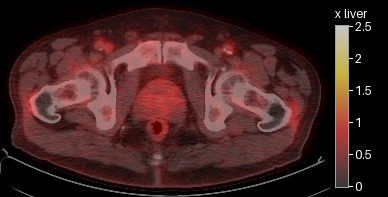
18F-FDG PET/CT, axial view; fused image.
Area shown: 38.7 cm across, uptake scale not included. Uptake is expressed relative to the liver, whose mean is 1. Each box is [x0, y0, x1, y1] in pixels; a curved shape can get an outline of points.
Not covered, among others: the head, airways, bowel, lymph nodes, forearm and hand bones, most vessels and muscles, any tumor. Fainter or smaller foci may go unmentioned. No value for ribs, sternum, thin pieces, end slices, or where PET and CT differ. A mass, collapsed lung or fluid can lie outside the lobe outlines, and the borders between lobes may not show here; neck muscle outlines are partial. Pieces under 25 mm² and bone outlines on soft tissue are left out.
Pelvis.
Urinary bladder: [153, 66, 168, 74]. The left femoral artery is at [223, 45, 232, 53]. Right femoral artery: [94, 42, 103, 50]. The left femoral vein is at [214, 48, 221, 56]. Right femoral vein at [104, 43, 112, 52]. The left gluteus maximus is at [172, 131, 292, 169], mean uptake 0.2 times the liver's. Right gluteus maximus, [25, 122, 141, 170], mean uptake 0.3 times the liver's. The left iliopsoas is at [240, 53, 267, 86], mean uptake 0.3 times the liver's. Right iliopsoas, [60, 47, 86, 69], mean uptake 0.4 times the liver's. The left acetabulum and ischium are at [204, 75, 232, 131], mean uptake 0.4 times the liver's. Left pubic bone, [163, 42, 203, 69], mean uptake 0.5 times the liver's. The right acetabulum, ischium and pubic bone are at outline 149,41 159,43 160,57 157,61 130,70 124,63 119,63 113,69 115,119 111,127 100,129 88,105 111,90 107,67 114,60 133,51 140,43, mean uptake 0.5 times the liver's. Coccyx or lowest sacrum at [154, 155, 161, 163]. The left femur is at [215, 70, 290, 131], mean uptake 0.3 times the liver's. Right femur [30, 67, 106, 122]: mean uptake 0.3 times the liver's.